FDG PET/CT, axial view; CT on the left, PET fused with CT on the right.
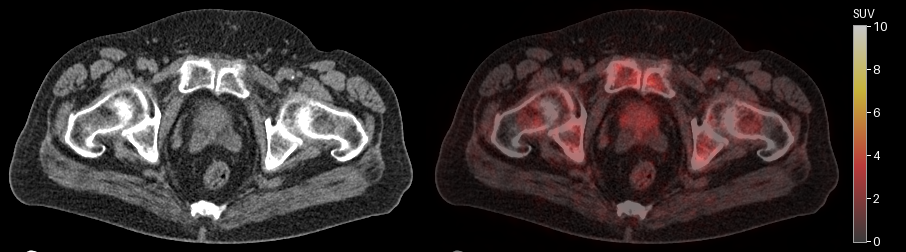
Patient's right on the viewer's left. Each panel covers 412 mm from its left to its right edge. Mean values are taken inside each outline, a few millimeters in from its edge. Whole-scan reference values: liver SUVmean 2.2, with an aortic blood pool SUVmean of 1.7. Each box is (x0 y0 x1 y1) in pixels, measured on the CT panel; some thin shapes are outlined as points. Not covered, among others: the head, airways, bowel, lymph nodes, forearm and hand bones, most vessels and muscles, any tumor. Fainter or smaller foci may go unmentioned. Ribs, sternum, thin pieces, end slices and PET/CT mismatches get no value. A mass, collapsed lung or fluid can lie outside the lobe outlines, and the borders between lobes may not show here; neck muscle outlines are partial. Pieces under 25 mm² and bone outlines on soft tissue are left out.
Pelvic level.
| Structure | Location | Uptake |
|---|---|---|
| urinary bladder | (197 102 225 131) | peak SUV 2.6 in this picture |
| left femoral artery | (286 69 293 78) | - |
| right femoral artery | (137 59 147 68) | - |
| left femoral vein | (277 69 285 79) | - |
| right femoral vein | (146 62 156 70) | - |
| left gluteus maximus | outline 368,156 376,160 378,172 361,192 242,224 231,224 226,219 232,206 248,194 347,168 | SUVmean 0.6 |
| right gluteus maximus | outline 54,153 89,168 140,177 164,186 181,206 181,213 177,218 169,219 116,196 63,184 49,173 46,165 49,154 | SUVmean 0.5 |
| left iliopsoas | (302 79 333 102) | SUVmean 0.8 |
| right iliopsoas | (106 68 133 85) | SUVmean 0.7 |
| left acetabulum and ischium | (266 119 301 169) | SUVmean 1.7 |
| left pubic bone | (216 62 248 97) | SUVmean 2.4 |
| right acetabulum and ischium | (123 105 160 161) | SUVmean 1.8 |
| right pubic bone | (178 58 214 92) | SUVmean 2.2 |
| coccyx or lowest sacrum | (190 201 223 216) | - |
| left femur | (280 99 367 160) | SUVmean 1.0 |
| right femur | (65 86 147 157) | SUVmean 0.9 |